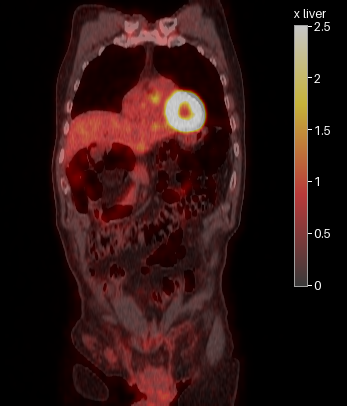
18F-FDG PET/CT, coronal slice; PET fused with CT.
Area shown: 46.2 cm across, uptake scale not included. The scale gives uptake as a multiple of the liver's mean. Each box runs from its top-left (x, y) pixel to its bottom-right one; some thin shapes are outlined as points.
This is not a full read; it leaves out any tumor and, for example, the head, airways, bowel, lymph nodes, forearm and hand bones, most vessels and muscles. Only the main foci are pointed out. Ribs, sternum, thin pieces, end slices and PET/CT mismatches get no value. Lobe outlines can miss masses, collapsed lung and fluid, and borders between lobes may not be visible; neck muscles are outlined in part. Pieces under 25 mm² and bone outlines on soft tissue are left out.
The plane lies in the front part of the trunk.
On this slice:
Liver: (65, 112) to (171, 158); here 0.9 times the whole liver's mean
Right middle lobe: (72, 84) to (131, 118); mean uptake 0.2 times the liver's
Left upper lobe: (154, 44) to (229, 127); mean uptake 0.2 times the liver's
Right upper lobe: (78, 47) to (144, 90); mean uptake 0.1 times the liver's
Stomach: (179, 131) to (195, 146) and (119, 147) to (149, 155); mean uptake 0.7 times the liver's
Myocardium: (165, 94) to (202, 127); over 2.5 x liver, where the scale ends
Right atrium: (122, 84) to (152, 115); mean uptake 0.8 times the liver's
Left ventricle: (173, 100) to (198, 124); mean uptake 1.8 times the liver's
Right ventricle: (134, 78) to (179, 127); mean uptake 0.9 times the liver's
Left clavicle: (159, 19) to (175, 36); mean uptake 0.3 times the liver's
Right clavicle: (124, 22) to (137, 33)
Sternum: (131, 28) to (166, 46)
Right ribs: (114, 37) to (118, 43) and (99, 47) to (103, 55) and (83, 62) to (88, 68) and (74, 81) to (79, 90) and (67, 103) to (71, 111) and (64, 122) to (68, 133) and (59, 150) to (63, 161) and (61, 178) to (66, 186)
Left ribs: (179, 37) to (183, 43) and (198, 47) to (202, 55) and (210, 59) to (215, 65) and (220, 75) to (225, 83) and (225, 97) to (228, 108) and (230, 119) to (235, 130) and (234, 144) to (238, 155) and (230, 172) to (235, 183)